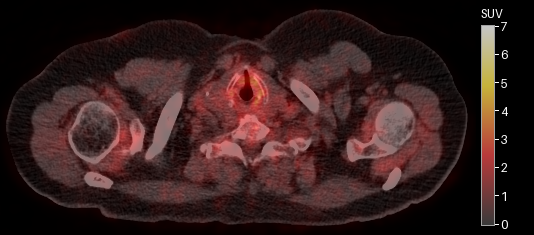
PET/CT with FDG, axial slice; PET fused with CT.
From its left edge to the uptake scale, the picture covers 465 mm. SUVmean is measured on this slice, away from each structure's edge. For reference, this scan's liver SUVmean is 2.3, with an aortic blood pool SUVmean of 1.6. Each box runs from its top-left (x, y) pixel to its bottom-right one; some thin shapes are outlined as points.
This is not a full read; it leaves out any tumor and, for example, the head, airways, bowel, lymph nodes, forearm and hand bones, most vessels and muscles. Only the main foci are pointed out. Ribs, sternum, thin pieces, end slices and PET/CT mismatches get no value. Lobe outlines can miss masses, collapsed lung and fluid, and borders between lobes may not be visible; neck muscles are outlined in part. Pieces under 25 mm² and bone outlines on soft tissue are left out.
Lower neck and top of the chest.
| Structure | Location | Uptake |
|---|---|---|
| left deep back muscles | (260, 158) to (291, 190) | SUVmean 0.9 |
| right deep back muscles | (211, 158) to (242, 188) | SUVmean 0.8 |
| left clavicle | (290, 79) to (319, 114) | SUVmean 0.8 |
| right clavicle | outline (178, 92) (182, 93) (182, 100) (164, 145) (151, 159) (143, 159) (141, 156) (153, 140) (167, 102) | SUVmean 0.6 |
| left humerus | (374, 101) to (414, 149) | SUVmean 0.5 |
| right humerus | (68, 102) to (119, 163) | SUVmean 0.5 |
| left scapula | (347, 133) to (398, 160) and (383, 168) to (400, 189) | SUVmean 1.0 |
| right scapula | (114, 122) to (144, 158) and (85, 171) to (111, 187) | SUVmean 1.2 |
| vertebrae (parts of two levels) | (215, 115) to (268, 139) and (206, 141) to (240, 157) and (263, 141) to (297, 156) and (228, 147) to (245, 163) | SUVmean 1.7 |
| right rib | (200, 145) to (207, 150) | - |
| left rib | (294, 139) to (310, 149) | - |